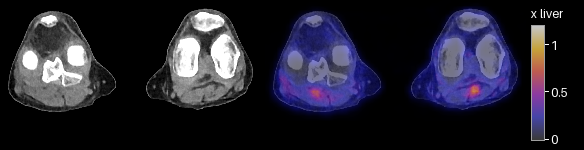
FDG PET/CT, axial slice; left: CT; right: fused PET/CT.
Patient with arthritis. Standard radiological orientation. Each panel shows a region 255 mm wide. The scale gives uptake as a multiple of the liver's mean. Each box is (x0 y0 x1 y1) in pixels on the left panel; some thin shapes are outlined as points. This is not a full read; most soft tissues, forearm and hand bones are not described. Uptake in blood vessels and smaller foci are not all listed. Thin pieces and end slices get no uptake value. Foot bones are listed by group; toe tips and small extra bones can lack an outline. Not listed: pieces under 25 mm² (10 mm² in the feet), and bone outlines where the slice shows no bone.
At or near the knees.
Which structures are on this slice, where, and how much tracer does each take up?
[{"structure": "left femur", "location": "(212 34 239 78) and (174 38 200 78)", "uptake": "mean uptake 0.1 times the liver's"}, {"structure": "right femur", "location": "(64 44 83 64) and (23 50 39 67)"}, {"structure": "left patella", "location": "(195 11 223 29)", "uptake": "mean uptake 0.1 times the liver's"}, {"structure": "right patella", "location": "(41 15 56 24)"}, {"structure": "right tibia", "location": "(26 54 83 86)", "uptake": "mean uptake 0.1 times the liver's"}]